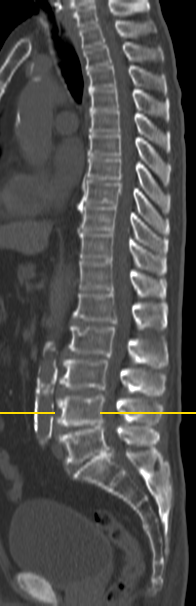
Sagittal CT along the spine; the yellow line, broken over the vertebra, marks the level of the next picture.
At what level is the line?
Level: L4.
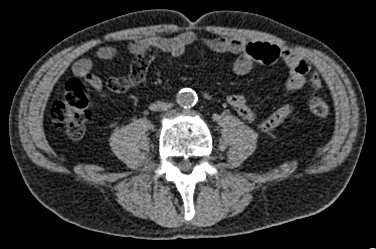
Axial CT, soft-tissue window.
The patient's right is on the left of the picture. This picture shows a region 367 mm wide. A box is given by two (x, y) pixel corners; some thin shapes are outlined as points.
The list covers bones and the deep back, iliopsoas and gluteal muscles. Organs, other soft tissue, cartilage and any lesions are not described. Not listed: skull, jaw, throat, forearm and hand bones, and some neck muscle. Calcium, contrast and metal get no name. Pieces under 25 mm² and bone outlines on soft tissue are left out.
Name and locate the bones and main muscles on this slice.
[{"structure": "L4 vertebra", "location": "(160, 116)-(211, 157) and (166, 165)-(205, 218)"}, {"structure": "part of L5", "location": "(203, 164)-(214, 172) and (161, 164)-(168, 172)"}, {"structure": "left deep back muscles", "location": "(197, 178)-(251, 223)"}, {"structure": "right deep back muscles", "location": "(118, 179)-(180, 223)"}, {"structure": "left psoas", "location": "(218, 113)-(254, 161)"}, {"structure": "right psoas", "location": "(114, 119)-(150, 166)"}]